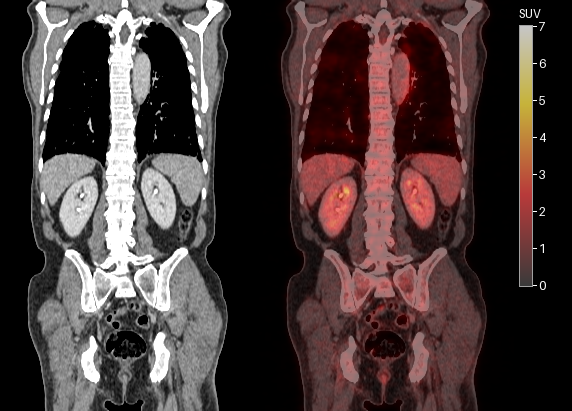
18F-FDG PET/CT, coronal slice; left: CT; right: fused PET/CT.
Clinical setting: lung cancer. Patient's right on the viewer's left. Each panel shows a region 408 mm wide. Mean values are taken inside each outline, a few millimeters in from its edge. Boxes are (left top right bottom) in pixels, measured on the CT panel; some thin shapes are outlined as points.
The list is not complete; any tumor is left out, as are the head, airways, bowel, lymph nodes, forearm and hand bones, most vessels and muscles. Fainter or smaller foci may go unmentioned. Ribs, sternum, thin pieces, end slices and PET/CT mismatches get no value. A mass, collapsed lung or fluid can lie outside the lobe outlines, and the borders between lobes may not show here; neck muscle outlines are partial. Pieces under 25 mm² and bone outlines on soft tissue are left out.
The plane lies in the back part of the trunk.
| Structure | Location | Uptake |
|---|---|---|
| left kidney | (140 167 175 228) | SUVmean about 2.2 |
| right kidney | (59 176 97 235) | SUVmean about 2.2 |
| liver | (42 154 94 204) | SUVmean about 1.7 |
| left lower lobe | (136 60 200 160) | SUVmean about 0.6 |
| right lower lobe | (42 56 108 162) | SUVmean about 0.8 |
| left upper lobe | (140 23 186 67) | SUVmean about 0.8 |
| right upper lobe | (59 21 108 68) | SUVmean about 0.7 |
| spleen | (152 154 201 205) | SUVmean about 1.6 |
| aorta | (133 54 149 102) | SUVmean about 1.4 |
| left deep back muscles | (129 0 146 14) | SUVmean about 0.7 |
| right deep back muscles | (103 0 119 14) | SUVmean about 0.6 |
| left gluteus maximus | (180 317 217 410) | SUVmean about 0.6 |
| right gluteus maximus | (38 298 72 404) | SUVmean about 0.6 |
| left gluteus medius | (171 257 210 324) | SUVmean about 0.6 |
| right gluteus medius | (57 257 80 320) | SUVmean about 0.6 |
| left psoas | (135 191 152 250) | SUVmean about 0.6 |
| right psoas | (89 193 104 256) | SUVmean about 0.7 |
| left ilium | outline 178,248 184,248 186,254 173,266 168,276 168,309 161,311 155,307 157,303 159,268 | SUVmean about 1.1 |
| left hip bone | (150 332 168 382) | SUVmean about 0.9 |
| right ilium | outline 66,250 76,251 82,262 88,266 90,290 95,308 93,311 84,311 82,307 82,278 75,263 65,254 | SUVmean about 1.2 |
| right hip bone | (81 336 98 382) | SUVmean about 1.0 |
| sacrum | (91 268 135 307) and (134 265 157 305) | SUVmean about 1.3 |
| left scapula | outline 207,0 215,0 216,2 219,2 222,5 220,10 214,16 212,16 210,20 208,21 208,23 206,24 201,36 201,63 203,71 203,80 206,86 206,91 207,92 207,106 206,110 204,112 202,112 201,110 201,105 202,104 202,98 201,97 201,43 198,34 193,29 190,29 189,27 187,27 187,24 199,24 202,19 207,16 209,12 206,5 | SUVmean about 0.5 |
| right scapula | outline 39,2 44,2 45,16 49,23 57,24 66,19 65,23 62,23 61,25 56,25 51,30 50,35 47,39 47,42 45,45 45,63 42,71 42,83 43,84 42,104 40,104 40,92 42,87 42,69 43,68 43,60 44,59 44,45 45,44 45,39 48,35 48,30 46,27 46,24 43,22 42,17 40,16 36,8 36,6 | SUVmean about 0.5 |
| vertebrae (parts of 17 levels) | (122 0 127 7) and (117 9 132 20) and (105 15 124 31) and (127 17 144 29) and (113 30 134 48) and (110 49 131 63) and (109 64 129 78) and (110 79 130 93) and (110 94 131 108) and (111 109 134 123) and (110 124 134 138) and (106 141 135 155) and (105 158 134 174) and (105 175 133 194) and (105 197 133 215) and (105 216 133 235) and (106 235 135 254) and (100 255 126 267) and (129 255 152 264) and (115 265 126 271) | SUVmean about 1.6 |
| right ribs | (97 15 105 23) and (64 30 72 40) and (109 30 113 37) and (109 45 112 52) and (56 49 61 59) and (52 64 56 74) and (49 79 53 89) and (47 94 52 102) and (44 109 49 119) and (40 131 43 144) and (39 158 41 170) and (40 191 43 202) | - |
| left ribs | (143 17 151 23) and (135 34 140 38) and (180 38 186 48) and (132 47 134 53) and (185 53 191 61) and (188 66 194 74) and (191 83 196 93) and (192 98 197 110) and (195 114 200 127) and (198 135 203 147) and (202 160 206 172) and (202 188 204 196) | - |